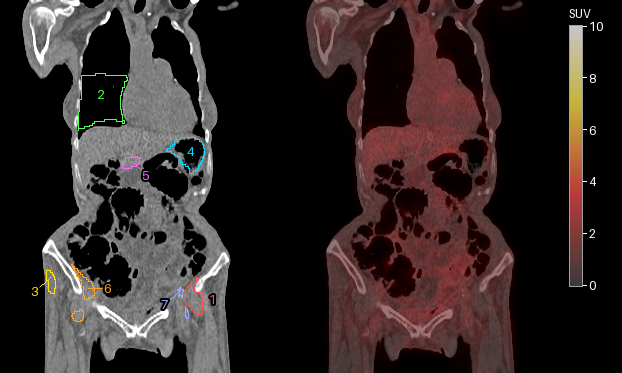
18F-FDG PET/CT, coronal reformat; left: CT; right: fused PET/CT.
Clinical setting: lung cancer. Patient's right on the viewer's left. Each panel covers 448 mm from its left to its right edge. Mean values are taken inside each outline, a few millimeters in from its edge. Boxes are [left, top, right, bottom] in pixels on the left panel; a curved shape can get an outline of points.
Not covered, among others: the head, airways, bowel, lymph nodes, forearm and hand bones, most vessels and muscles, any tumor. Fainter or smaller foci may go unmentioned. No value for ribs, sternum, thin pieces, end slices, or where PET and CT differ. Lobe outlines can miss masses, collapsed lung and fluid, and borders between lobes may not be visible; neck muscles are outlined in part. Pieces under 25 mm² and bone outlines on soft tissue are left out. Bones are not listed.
The plane lies in the front part of the trunk.
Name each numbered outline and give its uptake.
1: left iliopsoas, SUVmean 0.8
2: right middle lobe, SUVmean 0.3
3: right gluteus medius, SUVmean 0.8
4: stomach, SUVmean 0.4
5: pancreas, SUVmean 1.4
6: right iliopsoas, SUVmean 1.1
7: left iliac or femoral artery
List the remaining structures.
Urinary bladder: [128, 319, 133, 321]
Liver: [78, 126, 179, 173]; SUVmean 1.8
Right lower lobe: [93, 120, 121, 125] and [78, 129, 83, 136]
Left upper lobe: outline 163,17 168,19 171,27 179,32 189,45 189,53 196,73 197,104 200,111 199,121 204,134 193,132 193,127 198,123 198,116 193,106 191,94 174,78 169,62 164,57 159,55 155,57 153,55 155,45 152,34; SUVmean 0.4
Right upper lobe: [81, 9, 129, 74]; SUVmean 0.3
Left thyroid lobe: [145, 0, 148, 8]
Right thyroid lobe: [129, 0, 135, 6]
Myocardium: outline 171,84 176,84 185,90 196,114 194,123 187,130 167,128 160,125 153,117 152,97 161,86 170,86; SUVmean 1.6
Right atrium: [121, 77, 146, 123]; SUVmean 1.4
Left ventricle: [161, 92, 192, 126]; SUVmean 1.5
Right ventricle: outline 147,96 151,97 152,117 163,128 152,128 140,123 146,113; SUVmean 1.3
Aorta: [130, 37, 154, 89]; SUVmean 1.5
Right external iliac or femoral artery: [93, 283, 97, 288]
Left external iliac or femoral vein: [175, 298, 184, 316]
Right external iliac or femoral vein: [95, 289, 98, 299]
Junction of the right ventricular outflow tract and the main pulmonary artery: [154, 58, 171, 85]; SUVmean 1.6
Right gluteus minimus: outline 50,257 57,262 61,273 65,277 63,290 60,295 58,293 58,277; SUVmean 0.8